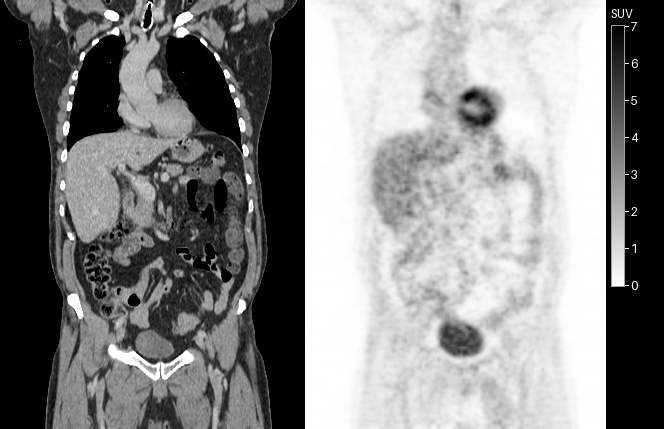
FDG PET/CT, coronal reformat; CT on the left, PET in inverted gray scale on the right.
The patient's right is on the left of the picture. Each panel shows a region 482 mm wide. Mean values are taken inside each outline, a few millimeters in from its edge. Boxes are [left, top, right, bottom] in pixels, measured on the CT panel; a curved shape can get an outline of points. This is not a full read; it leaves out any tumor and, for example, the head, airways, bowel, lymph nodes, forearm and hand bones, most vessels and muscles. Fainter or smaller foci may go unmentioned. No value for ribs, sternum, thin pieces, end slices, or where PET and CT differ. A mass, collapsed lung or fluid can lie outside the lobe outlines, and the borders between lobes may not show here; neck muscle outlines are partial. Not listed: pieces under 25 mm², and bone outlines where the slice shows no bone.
The plane lies in the middle of the trunk.
Urinary bladder [136, 332, 173, 359]: peak SUV 5.7 in this picture. The liver is at [65, 133, 175, 243], SUVmean 2.6. The left lower lobe is at [225, 133, 240, 147]. Right lower lobe, outline 88,124 106,124 117,128 106,132 93,132 73,141 68,147 68,139, SUVmean 0.6, well below the liver. Right middle lobe, [68, 92, 121, 138], SUVmean 0.3, well below the liver. Left upper lobe, [166, 37, 238, 134], SUVmean 0.5, well below the liver. Right upper lobe, [74, 36, 124, 96], SUVmean 0.4, well below the liver. The pancreas is at [131, 191, 153, 228] and [164, 163, 182, 175], SUVmean 1.6, below the liver. Stomach [170, 139, 204, 162]: SUVmean 1.9, below the liver. Left thyroid lobe [153, 4, 163, 21]: SUVmean 1.3, below the liver. The right thyroid lobe is at [135, 0, 141, 18]. The myocardium is at outline 164,97 179,97 187,103 194,118 193,128 188,134 184,136 161,136 155,132 150,120 164,131 182,131 188,123 187,114 179,104 165,104 164,106 159,104 159,101, SUVmean 3.9, above the liver. The right atrium is at [115, 94, 148, 130], SUVmean 1.8, below the liver. The left ventricle is at [148, 103, 187, 130], SUVmean 4.7, above the liver. The aorta is at [119, 41, 158, 113], SUVmean 1.8, below the liver. Left external iliac or femoral artery: [197, 330, 205, 336]. Right iliac artery at [115, 318, 122, 329]. Left external iliac or femoral vein, [194, 335, 204, 349], SUVmean 1.4, below the liver. The right iliac or femoral vein is at [117, 326, 124, 342]. The inferior vena cava is at [131, 129, 138, 132]. The portal and splenic vein is at outline 118,163 125,163 125,169 128,172 152,185 155,193 154,198 145,198 136,190 129,176 118,169 and [159, 172, 168, 181] and [101, 169, 106, 171], SUVmean 1.8, below the liver. Pulmonary artery [145, 69, 160, 91]: SUVmean 1.6, below the liver. The left iliopsoas is at [208, 307, 237, 368], SUVmean 0.8. The right iliopsoas is at [82, 307, 113, 376], SUVmean 1.1. Left pubic bone [161, 350, 192, 379]: SUVmean 1.6. Left ilium: [238, 300, 244, 312]. Right pubic bone outline 109,345 113,345 120,352 133,350 145,362 157,363 157,379 145,374 136,364 129,364 121,361 118,357 109,355 107,351: SUVmean 1.4. Right ilium [67, 292, 81, 317]: SUVmean 1.3. The left clavicle is at [175, 11, 191, 25], SUVmean 0.6. The right clavicle is at [104, 9, 117, 20], SUVmean 0.9. Right ribs at [107, 28, 118, 35] and [92, 39, 97, 44] and [80, 52, 84, 61] and [72, 71, 77, 80] and [70, 86, 73, 95] and [67, 103, 70, 110] and [63, 122, 67, 136] and [61, 150, 66, 160] and [60, 180, 64, 188] and [60, 204, 62, 214] and [68, 232, 72, 239]. Left ribs: [176, 28, 189, 36] and [200, 39, 205, 46] and [213, 52, 219, 61] and [223, 71, 228, 78] and [228, 86, 233, 91] and [234, 99, 238, 108] and [239, 120, 244, 132] and [242, 144, 247, 154] and [246, 174, 250, 183] and [249, 200, 252, 211].
Increased uptake in or close to the urinary bladder lies at [136, 322, 175, 355]; peak SUV 5.7 in this picture.